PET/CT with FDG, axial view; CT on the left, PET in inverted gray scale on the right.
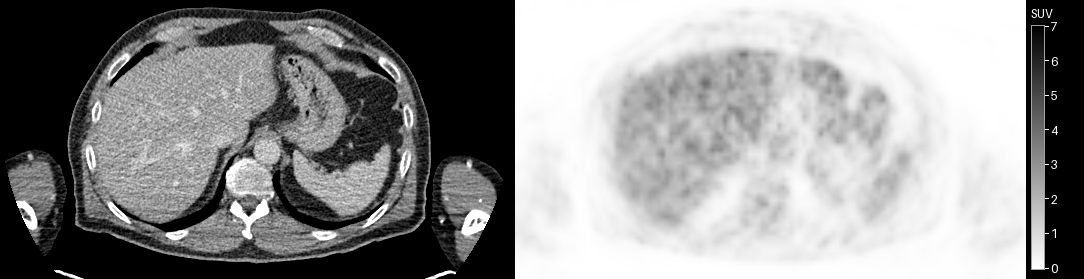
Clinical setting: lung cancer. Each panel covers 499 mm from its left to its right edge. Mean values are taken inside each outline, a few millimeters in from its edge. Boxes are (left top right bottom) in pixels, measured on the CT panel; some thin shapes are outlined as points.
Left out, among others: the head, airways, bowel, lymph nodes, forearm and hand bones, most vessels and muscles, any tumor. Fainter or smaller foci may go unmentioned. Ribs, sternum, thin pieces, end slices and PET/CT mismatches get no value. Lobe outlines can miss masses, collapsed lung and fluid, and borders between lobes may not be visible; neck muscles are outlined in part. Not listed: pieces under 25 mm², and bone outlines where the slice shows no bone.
Lower chest and upper abdomen.
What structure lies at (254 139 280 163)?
Aorta, SUVmean 1.4, below the liver.
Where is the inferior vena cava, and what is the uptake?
At (211 130 233 148); SUVmean 1.8, similar to the liver.
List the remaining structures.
Liver: (97 42 276 222); SUVmean 2.1
Right ribs: (109 55 128 77) and (92 101 100 120) and (86 146 94 168) and (107 203 128 222) and (166 230 187 238)
Right humerus: (17 200 36 229); SUVmean 0.3
Right middle lobe: (134 46 151 58)
Vertebrae (parts of two levels): (231 162 240 172) and (257 198 268 211) and (232 201 240 211) and (232 210 267 237)
Left humerus: (462 209 489 235); SUVmean 0.2
Spleen: (294 144 390 214); SUVmean 1.2, below the liver
Left deep back muscles: (255 218 310 249); SUVmean 0.5
Left lower lobe: outline 275,175 277,189 295,212 323,223 350,222 336,228 320,228 295,217 286,208 275,188
Left ribs: (386 63 399 80) and (403 104 411 125) and (401 152 410 174) and (365 204 387 226) and (314 232 336 238)
Right deep back muscles: (191 215 242 248); SUVmean 0.8
Left upper lobe: (365 56 382 72)
Right lower lobe: outline 221,179 223,188 219,200 207,217 171,231 158,226 174,223 178,219 188,218 207,209 217,195 and (118 58 137 74)
Stomach: (280 55 347 151); SUVmean 1.9, similar to the liver